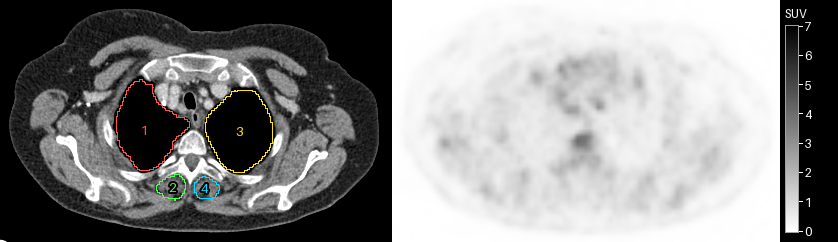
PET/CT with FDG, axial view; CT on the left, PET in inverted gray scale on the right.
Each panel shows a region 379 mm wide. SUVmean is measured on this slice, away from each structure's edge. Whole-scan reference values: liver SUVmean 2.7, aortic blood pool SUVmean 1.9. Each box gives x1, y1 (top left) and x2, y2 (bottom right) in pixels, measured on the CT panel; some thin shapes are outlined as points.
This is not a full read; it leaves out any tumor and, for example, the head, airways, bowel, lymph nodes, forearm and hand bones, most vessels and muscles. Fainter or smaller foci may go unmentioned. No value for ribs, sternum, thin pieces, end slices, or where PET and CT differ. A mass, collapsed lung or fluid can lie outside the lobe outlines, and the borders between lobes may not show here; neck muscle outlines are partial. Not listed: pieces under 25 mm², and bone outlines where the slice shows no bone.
Level of the thoracic inlet.
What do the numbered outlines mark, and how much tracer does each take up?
1: right upper lobe, SUVmean about 0.7, well below the liver
2: right deep back muscles, SUVmean about 1.1
3: left upper lobe, SUVmean about 0.6, well below the liver
4: left deep back muscles, SUVmean about 1.0
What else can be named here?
Left clavicle: x1=218 y1=69 x2=230 y2=80
Right clavicle: x1=166 y1=67 x2=178 y2=79
Left scapula: outline 313,150 327,154 315,161 289,190 287,196 291,203 287,208 278,207 279,196 272,191 259,195 252,205 249,202 255,193 272,185 286,185 294,181; SUVmean about 1.6
Right scapula: outline 67,135 76,141 82,166 94,176 108,177 127,188 130,192 127,202 120,189 106,182 100,187 96,200 87,196 88,177 75,163 70,149 56,139; SUVmean about 1.6
Sternum: x1=168 y1=54 x2=226 y2=71
Vertebrae (parts of two levels): x1=179 y1=130 x2=205 y2=153 and outline 180,157 191,173 200,159 204,159 206,165 218,171 221,180 204,172 193,176 190,183 181,172 171,173 163,178 160,175 162,171 176,164; SUVmean about 3.2
Right ribs: x1=140 y1=61 x2=155 y2=80 and x1=105 y1=124 x2=113 y2=146 and x1=163 y1=155 x2=177 y2=165 and x1=122 y1=171 x2=149 y2=180
Left ribs: x1=240 y1=70 x2=258 y2=89 and x1=271 y1=134 x2=281 y2=155 and x1=207 y1=157 x2=224 y2=172 and x1=226 y1=171 x2=261 y2=183